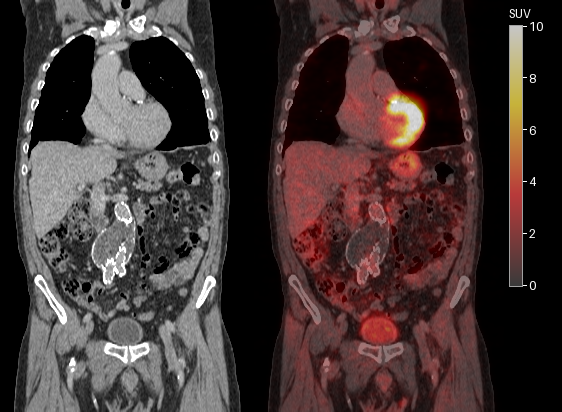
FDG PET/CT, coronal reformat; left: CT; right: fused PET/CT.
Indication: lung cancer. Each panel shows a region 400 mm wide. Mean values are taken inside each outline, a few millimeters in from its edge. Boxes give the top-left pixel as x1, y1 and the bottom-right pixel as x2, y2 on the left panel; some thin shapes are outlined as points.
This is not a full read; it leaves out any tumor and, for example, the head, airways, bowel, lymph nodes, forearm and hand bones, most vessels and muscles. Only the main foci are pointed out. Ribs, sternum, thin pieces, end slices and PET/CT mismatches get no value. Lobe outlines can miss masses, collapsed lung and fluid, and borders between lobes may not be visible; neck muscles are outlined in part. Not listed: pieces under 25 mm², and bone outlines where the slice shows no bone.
The plane lies in the middle of the trunk.
The urinary bladder is at x1=108 y1=316 x2=141 y2=344, peak SUV 4.9 in this picture. Liver, x1=28 y1=142 x2=132 y2=237, SUVmean 1.9. Left lower lobe x1=158 y1=127 x2=209 y2=149: SUVmean 0.3. Right lower lobe: outline 78,131 79,133 83,133 83,136 78,143 72,143 67,139 42,139 64,137 65,135 71,135 and x1=28 y1=140 x2=38 y2=153. Right middle lobe x1=31 y1=96 x2=88 y2=141: SUVmean 0.3. Left upper lobe x1=130 y1=37 x2=206 y2=139: SUVmean 0.3. Right upper lobe x1=42 y1=36 x2=93 y2=96: SUVmean 0.4. Pancreas, x1=138 y1=180 x2=160 y2=190, SUVmean 1.6. The stomach is at x1=133 y1=152 x2=167 y2=181, SUVmean 3.6. The left thyroid lobe is at x1=131 y1=6 x2=132 y2=10. Right thyroid lobe: x1=117 y1=7 x2=121 y2=14. Myocardium outline 148,101 162,103 172,118 172,128 167,138 159,145 154,147 133,147 123,138 122,127 131,139 138,142 151,142 157,139 166,128 166,118 160,109 133,109 134,105 147,103: SUVmean 6.9. Right atrium, x1=82 y1=97 x2=121 y2=143, SUVmean 1.6. Left ventricle, x1=120 y1=109 x2=165 y2=141, SUVmean 5.9. The aorta is at x1=94 y1=200 x2=133 y2=267 and x1=92 y1=52 x2=123 y2=115, SUVmean 1.2. Left common iliac artery x1=115 y1=264 x2=124 y2=274: SUVmean 2.2. Left external iliac or femoral artery: x1=164 y1=320 x2=174 y2=330. The right common iliac artery is at x1=103 y1=266 x2=114 y2=282, SUVmean 1.7. Right iliac artery at x1=83 y1=313 x2=90 y2=321. The right femoral artery is at x1=70 y1=360 x2=74 y2=370. Left external iliac or femoral vein x1=158 y1=324 x2=176 y2=362: SUVmean 1.1. Right external iliac or femoral vein: x1=84 y1=320 x2=93 y2=334. Inferior vena cava at x1=90 y1=185 x2=105 y2=212 and x1=93 y1=139 x2=104 y2=143. The portal and splenic vein is at x1=77 y1=184 x2=85 y2=190 and x1=136 y1=185 x2=139 y2=188. Pulmonary artery, x1=117 y1=71 x2=142 y2=98, SUVmean 1.6. The right gluteus minimus is at x1=40 y1=294 x2=50 y2=317. Left iliopsoas x1=177 y1=290 x2=200 y2=347: SUVmean 1.4. Right iliopsoas, x1=56 y1=298 x2=82 y2=353, SUVmean 0.8. The left ilium is at x1=196 y1=275 x2=214 y2=306, SUVmean 0.8. The left pubic bone is at x1=129 y1=343 x2=149 y2=360, SUVmean 0.8. The right ilium is at outline 35,275 41,275 55,301 60,305 65,315 62,323 45,294 35,284, SUVmean 0.9. Right pubic bone x1=105 y1=343 x2=126 y2=362: SUVmean 1.2. The left clavicle is at x1=130 y1=15 x2=144 y2=33, SUVmean 0.8. Right clavicle x1=104 y1=21 x2=118 y2=36: SUVmean 0.7. Sternum: x1=114 y1=28 x2=118 y2=35. Right ribs at x1=84 y1=28 x2=95 y2=36 and x1=66 y1=36 x2=73 y2=42 and x1=51 y1=49 x2=57 y2=55 and x1=43 y1=64 x2=49 y2=70 and x1=37 y1=81 x2=43 y2=89 and x1=31 y1=99 x2=38 y2=109 and x1=26 y1=122 x2=32 y2=130 and x1=23 y1=142 x2=27 y2=153 and x1=21 y1=165 x2=27 y2=173. Left ribs at x1=152 y1=26 x2=160 y2=36 and x1=169 y1=37 x2=177 y2=44 and x1=185 y1=52 x2=192 y2=61 and x1=196 y1=69 x2=201 y2=78 and x1=202 y1=90 x2=207 y2=98 and x1=206 y1=109 x2=212 y2=119 and x1=210 y1=129 x2=216 y2=139 and x1=213 y1=154 x2=217 y2=162 and x1=216 y1=172 x2=219 y2=175.
Increased uptake in or close to the urinary bladder lies at x1=111 y1=324 x2=113 y2=327, x1=119 y1=333 x2=121 y2=336 and x1=131 y1=326 x2=136 y2=330; highest among them: peak SUV 4.9 in this picture.